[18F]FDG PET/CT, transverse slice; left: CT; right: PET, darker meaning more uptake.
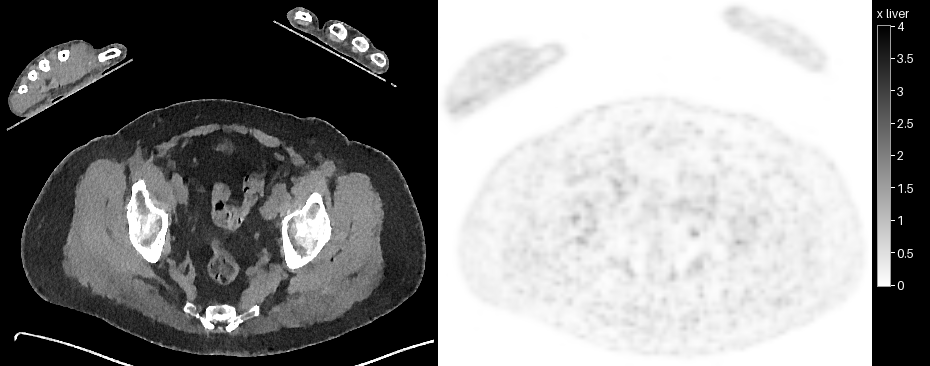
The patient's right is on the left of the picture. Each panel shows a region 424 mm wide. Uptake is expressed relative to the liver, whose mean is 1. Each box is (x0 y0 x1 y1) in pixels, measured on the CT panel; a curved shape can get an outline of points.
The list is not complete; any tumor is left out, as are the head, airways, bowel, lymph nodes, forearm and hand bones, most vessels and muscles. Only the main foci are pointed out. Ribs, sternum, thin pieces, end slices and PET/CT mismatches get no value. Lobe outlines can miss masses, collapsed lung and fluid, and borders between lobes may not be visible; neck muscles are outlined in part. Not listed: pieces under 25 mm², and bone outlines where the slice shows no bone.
The slice passes through the pelvis.
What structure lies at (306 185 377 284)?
Left gluteus medius, mean uptake 0.3 times the liver's.
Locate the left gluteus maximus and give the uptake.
Outline 375,253 379,258 379,280 356,303 337,314 274,331 261,331 257,326 257,319 263,313 293,296 331,290 356,278; mean uptake 0.3 times the liver's.
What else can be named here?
Right gluteus medius: (72 171 114 260); mean uptake 0.3 times the liver's
Right iliopsoas: (132 161 174 210); mean uptake 0.3 times the liver's
Sacrum: (184 304 258 332); mean uptake 0.4 times the liver's
Left ilium and acetabulum: (282 194 332 268); mean uptake 0.5 times the liver's
Left iliopsoas: (280 167 328 212); mean uptake 0.3 times the liver's
Left gluteus minimus: outline 338,190 343,190 339,206 345,216 346,234 339,249 320,263 317,259 332,232 332,211 338,203; mean uptake 0.3 times the liver's
Right gluteus minimus: (106 175 132 249); mean uptake 0.2 times the liver's
Left external iliac vein: (263 193 279 220); mean uptake 0.6 times the liver's
Right ilium and acetabulum: (125 181 167 262); mean uptake 0.5 times the liver's
Right external iliac vein: (177 185 188 204)
Left external iliac artery: (273 182 286 195)
Right external iliac artery: (172 175 182 186)
Right gluteus maximus: outline 72,242 101,264 154,288 179,308 182,323 175,326 156,320 76,280 67,269; mean uptake 0.3 times the liver's